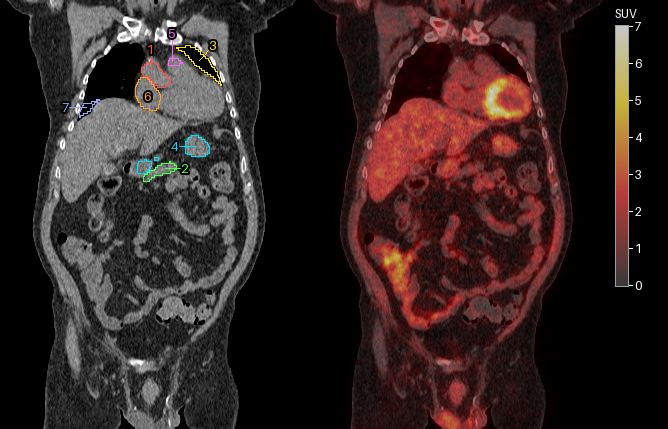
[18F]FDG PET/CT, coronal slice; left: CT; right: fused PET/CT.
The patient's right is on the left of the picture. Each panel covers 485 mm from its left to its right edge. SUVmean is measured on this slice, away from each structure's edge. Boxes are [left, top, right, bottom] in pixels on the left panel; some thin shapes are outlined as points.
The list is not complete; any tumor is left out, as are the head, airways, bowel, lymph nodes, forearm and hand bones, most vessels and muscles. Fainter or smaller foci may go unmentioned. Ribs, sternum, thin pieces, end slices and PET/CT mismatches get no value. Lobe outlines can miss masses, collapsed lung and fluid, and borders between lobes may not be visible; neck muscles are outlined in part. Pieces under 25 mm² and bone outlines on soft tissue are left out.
The plane lies in the front part of the trunk.
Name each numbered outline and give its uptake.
1: aorta, mean SUV 1.6, below the liver
2: pancreas, mean SUV 1.5, below the liver
3: upper lobe of the left lung, mean SUV 0.5, well below the liver
4: stomach with its contents, mean SUV 2.5, similar to the liver
5: pulmonary artery
6: right atrium, mean SUV 2.0, below the liver
7: lower lobe of the right lung
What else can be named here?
Gallbladder: [103, 165, 114, 173]; mean SUV 1.4, below the liver
Liver: [61, 97, 184, 201]; mean SUV 2.4
Middle lobe of the right lung: [84, 79, 133, 102]; mean SUV 0.6, well below the liver
Upper lobe of the right lung: [88, 43, 141, 81]; mean SUV 0.5, well below the liver
Heart muscle: [177, 77, 223, 119]; mean SUV 5.2, well above the liver
Left ventricle: [189, 82, 217, 113]; mean SUV 2.4, similar to the liver
Right ventricle: [159, 64, 197, 117]; mean SUV 1.8, below the liver
Portal or splenic vein: [128, 142, 139, 151]
Right pubic bone near the pubic tubercle: [130, 358, 142, 364]
Left clavicle: [167, 21, 175, 31]
Right clavicle: [123, 17, 140, 36]; mean SUV 1.7
Sternum: [154, 28, 172, 44] and [144, 30, 150, 35]
Right ribs: [117, 32, 127, 40] and [104, 47, 109, 53] and [91, 60, 94, 66] and [83, 75, 87, 83] and [79, 90, 83, 98] and [76, 103, 78, 113] and [68, 122, 73, 130] and [60, 139, 64, 149] and [55, 167, 59, 177]
Left ribs: [195, 43, 200, 50] and [210, 56, 215, 65] and [219, 71, 223, 81] and [226, 92, 229, 102] and [230, 109, 234, 117] and [235, 127, 239, 138] and [242, 157, 245, 171]
There is also increased uptake at [77, 253, 93, 276] (SUV up to 5.2 here), outside the named organs.